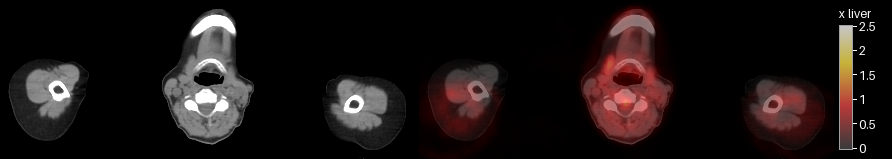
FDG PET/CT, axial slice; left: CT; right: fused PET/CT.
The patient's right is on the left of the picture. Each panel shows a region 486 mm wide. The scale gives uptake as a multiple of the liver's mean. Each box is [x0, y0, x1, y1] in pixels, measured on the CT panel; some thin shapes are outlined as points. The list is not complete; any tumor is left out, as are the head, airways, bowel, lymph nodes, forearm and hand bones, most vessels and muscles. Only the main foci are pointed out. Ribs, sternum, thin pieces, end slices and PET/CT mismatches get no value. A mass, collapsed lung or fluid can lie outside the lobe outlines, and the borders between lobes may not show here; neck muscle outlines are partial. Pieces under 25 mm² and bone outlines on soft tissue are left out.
Level of the middle cervical spine.
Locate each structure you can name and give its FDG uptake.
On this slice:
Left humerus: [344, 95, 363, 112]; mean uptake 0.4 times the liver's
Right humerus: [49, 80, 68, 100]; mean uptake 0.2 times the liver's
Cervical vertebrae (parts of two levels): [198, 89, 215, 102] and [196, 94, 198, 101] and [185, 100, 196, 108] and [214, 100, 227, 110]